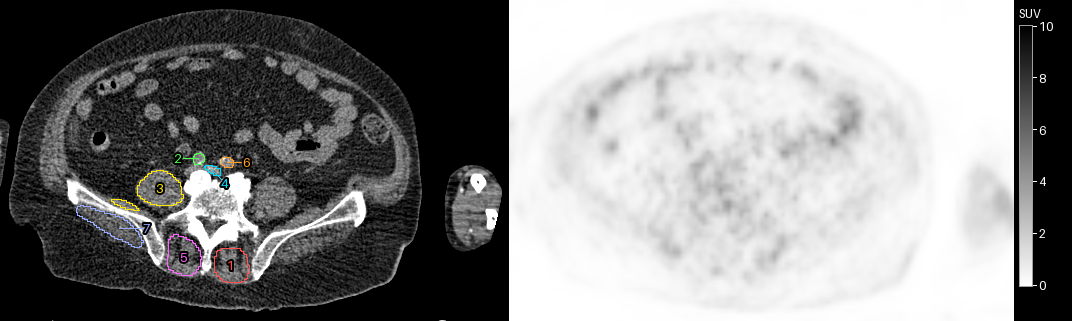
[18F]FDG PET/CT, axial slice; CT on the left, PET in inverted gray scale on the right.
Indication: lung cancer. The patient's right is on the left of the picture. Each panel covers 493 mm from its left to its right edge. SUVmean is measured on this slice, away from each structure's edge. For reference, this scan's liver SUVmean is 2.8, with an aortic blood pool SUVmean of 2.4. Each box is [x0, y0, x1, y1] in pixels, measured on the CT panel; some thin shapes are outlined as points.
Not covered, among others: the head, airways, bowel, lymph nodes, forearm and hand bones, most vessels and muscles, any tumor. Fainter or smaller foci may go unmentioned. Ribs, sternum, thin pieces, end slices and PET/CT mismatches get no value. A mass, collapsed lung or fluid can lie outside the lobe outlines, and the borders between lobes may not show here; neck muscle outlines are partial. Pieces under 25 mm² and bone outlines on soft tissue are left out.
Pelvic level.
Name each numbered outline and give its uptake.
1: left deep back muscles, SUVmean 1.0
2: right iliac artery
3: right psoas and iliacus, SUVmean 1.2
4: left common iliac vein
5: right deep back muscles, SUVmean 1.0
6: left common iliac artery
7: right gluteus medius, SUVmean 0.9
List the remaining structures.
Right common iliac vein: [185, 165, 195, 175]
Left gluteus medius: [274, 222, 350, 264]; SUVmean 0.8
Left psoas: [253, 177, 293, 216]; SUVmean 1.1
Left iliacus: outline 338,193 341,193 340,199 321,215 289,227 277,227 307,208 321,205; SUVmean 1.0
Left ilium: outline 351,190 363,193 366,212 360,224 334,222 288,236 273,251 266,269 258,278 253,278 251,260 271,233 293,230 320,219; SUVmean 1.5
Right ilium: outline 67,180 76,180 111,205 152,220 164,245 163,259 158,266 135,224 87,202 74,204 68,199; SUVmean 1.5
Vertebra: outline 206,175 211,182 220,183 227,179 242,183 249,195 241,199 241,213 255,230 242,232 233,225 229,230 235,239 216,243 210,250 209,269 205,270 202,267 204,247 195,235 185,232 191,220 177,221 168,217 187,207 191,201 188,187; SUVmean 2.1